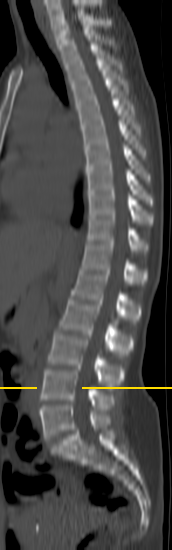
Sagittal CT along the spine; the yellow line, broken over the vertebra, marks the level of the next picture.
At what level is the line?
The line runs through the body of L4.
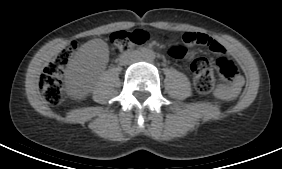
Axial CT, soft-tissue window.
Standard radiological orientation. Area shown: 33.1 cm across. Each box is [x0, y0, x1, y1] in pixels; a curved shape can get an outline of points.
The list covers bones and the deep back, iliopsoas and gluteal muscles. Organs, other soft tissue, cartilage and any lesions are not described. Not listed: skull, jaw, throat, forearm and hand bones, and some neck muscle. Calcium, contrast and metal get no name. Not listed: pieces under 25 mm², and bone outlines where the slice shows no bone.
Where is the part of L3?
At [138, 117, 142, 124].
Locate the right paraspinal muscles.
At [91, 108, 136, 140].
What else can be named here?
L4: [109, 62, 169, 111]
Right psoas muscle: [93, 67, 120, 101]
Left paraspinal muscles: [147, 108, 193, 139]
Left psoas muscle: [164, 69, 189, 99]